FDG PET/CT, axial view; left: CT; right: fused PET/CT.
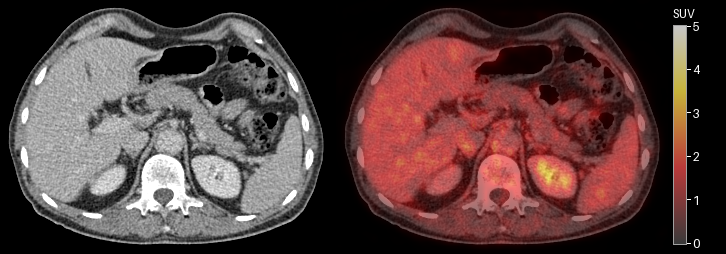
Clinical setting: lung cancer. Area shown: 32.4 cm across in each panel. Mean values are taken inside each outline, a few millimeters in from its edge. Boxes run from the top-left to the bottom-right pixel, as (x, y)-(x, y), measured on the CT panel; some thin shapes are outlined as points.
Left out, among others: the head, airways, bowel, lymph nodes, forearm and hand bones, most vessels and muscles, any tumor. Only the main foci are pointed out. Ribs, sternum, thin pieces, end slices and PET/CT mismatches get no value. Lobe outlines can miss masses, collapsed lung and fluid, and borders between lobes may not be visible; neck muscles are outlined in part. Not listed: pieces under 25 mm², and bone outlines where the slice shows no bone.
The slice passes through the abdomen.
Left adrenal at (190, 135)-(209, 148). Right adrenal: (123, 152)-(138, 158). Left kidney (192, 155)-(240, 197): mean SUV 2.2. Right kidney at (90, 164)-(126, 194). Liver, (26, 36)-(158, 202), mean SUV 1.6. The pancreas is at outline (163, 84) (191, 90) (218, 128) (245, 146) (245, 158) (239, 160) (234, 155) (216, 151) (215, 146) (207, 142) (203, 130) (192, 122) (189, 109) (174, 103) (149, 108) (147, 93), mean SUV 1.2. Spleen (241, 116)-(302, 212): mean SUV 1.6. The stomach with its contents is at (132, 44)-(218, 92), mean SUV 0.4. Aorta (156, 129)-(183, 152): mean SUV 1.4. The IVC is at (123, 132)-(148, 151), mean SUV 1.5. The portal or splenic vein is at (95, 115)-(140, 132) and (195, 127)-(206, 140), mean SUV 1.2. Left paraspinal muscles (170, 209)-(234, 234): mean SUV 0.8. Right paraspinal muscles (103, 212)-(160, 234): mean SUV 0.8. The vertebra is at (127, 155)-(202, 214), mean SUV 1.6. The right ribs are at (36, 67)-(45, 83) and (22, 107)-(28, 122) and (21, 147)-(26, 165) and (42, 193)-(55, 206) and (82, 213)-(100, 217). Left ribs at (287, 73)-(297, 89) and (303, 115)-(308, 129) and (306, 149)-(312, 168) and (284, 190)-(295, 203) and (238, 215)-(254, 220).